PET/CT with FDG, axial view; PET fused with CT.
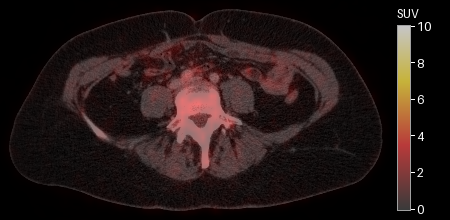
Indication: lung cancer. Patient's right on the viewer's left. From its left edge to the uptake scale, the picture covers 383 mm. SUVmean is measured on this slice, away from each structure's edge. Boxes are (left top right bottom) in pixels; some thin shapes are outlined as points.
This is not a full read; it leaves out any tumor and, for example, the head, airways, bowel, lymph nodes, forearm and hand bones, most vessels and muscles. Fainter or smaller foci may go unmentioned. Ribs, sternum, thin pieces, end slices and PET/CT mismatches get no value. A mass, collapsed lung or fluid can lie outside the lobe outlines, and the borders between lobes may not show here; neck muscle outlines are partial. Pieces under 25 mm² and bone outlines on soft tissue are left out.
Lower abdomen, at the iliac crests.
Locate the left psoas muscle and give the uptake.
At (222 78 252 112); mean SUV 0.7.
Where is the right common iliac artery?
At (181 69 192 79).
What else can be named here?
Left paraspinal muscles: (211 132 263 176); mean SUV 0.7
Left common iliac artery: (210 73 218 82)
Right paraspinal muscles: (138 136 198 177); mean SUV 0.7
Right psoas muscle: (142 86 172 117); mean SUV 0.8
Left common iliac vein: (188 76 201 80)
Right iliac bone: (82 113 107 139)
Vertebra: outline 210,90 217,92 221,109 240,123 230,123 229,126 221,123 212,130 207,144 207,166 202,166 201,144 187,132 179,140 184,129 167,126 178,112 178,93 209,93; mean SUV 2.6
Right common iliac vein: (170 78 183 88)